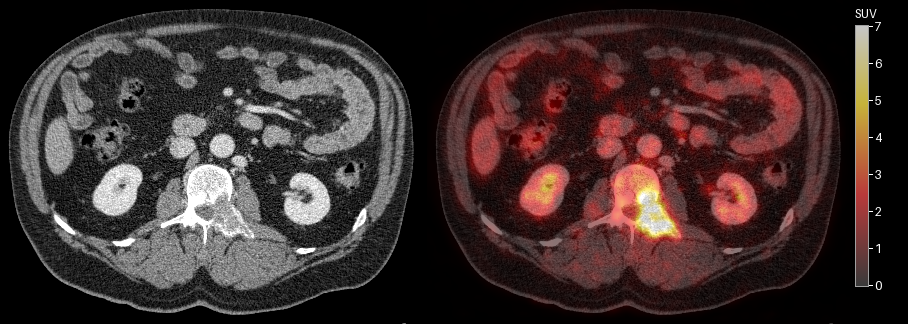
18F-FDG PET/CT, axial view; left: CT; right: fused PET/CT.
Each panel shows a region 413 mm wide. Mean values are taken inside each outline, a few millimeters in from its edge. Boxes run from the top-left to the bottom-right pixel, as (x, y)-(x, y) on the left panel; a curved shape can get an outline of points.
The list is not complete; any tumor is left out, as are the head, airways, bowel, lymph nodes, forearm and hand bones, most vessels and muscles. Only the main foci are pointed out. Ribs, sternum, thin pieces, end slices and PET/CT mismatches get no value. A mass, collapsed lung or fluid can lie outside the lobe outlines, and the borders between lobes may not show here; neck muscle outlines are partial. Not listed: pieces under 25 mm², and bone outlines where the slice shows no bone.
The slice passes through the abdomen.
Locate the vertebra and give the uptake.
Outline (206, 164) (224, 169) (230, 175) (231, 205) (253, 237) (240, 233) (229, 236) (219, 226) (211, 225) (205, 230) (205, 239) (203, 226) (197, 222) (162, 226) (185, 213) (189, 203) (186, 193) (189, 174); SUVmean about 2.9 away from the focus.
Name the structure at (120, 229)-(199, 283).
Right deep back muscles, SUVmean about 0.8.
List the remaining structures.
Liver: (45, 116)-(73, 174); SUVmean about 1.8
Left kidney: (284, 173)-(329, 224); SUVmean about 2.5
Left deep back muscles: (211, 236)-(286, 286); SUVmean about 0.9
Left psoas: (236, 176)-(258, 220); SUVmean about 0.9
Right kidney: (93, 164)-(141, 215); SUVmean about 2.8
Inferior vena cava: (170, 136)-(195, 157); SUVmean about 2.0
Aorta: (210, 135)-(233, 157); SUVmean about 2.2
Right ribs: (54, 215)-(73, 234) and (113, 239)-(133, 245)
Left ribs: (353, 209)-(366, 231) and (297, 249)-(313, 252)
Right psoas: (157, 179)-(181, 215); SUVmean about 1.2
Increased uptake in or close to the right kidney lies at (114, 175)-(127, 191); peak SUV 4.8 in this picture.
A focus of increased uptake lies at the edge of the spine, at (209, 183)-(248, 237); peak over SUV 7, where the scale ends.